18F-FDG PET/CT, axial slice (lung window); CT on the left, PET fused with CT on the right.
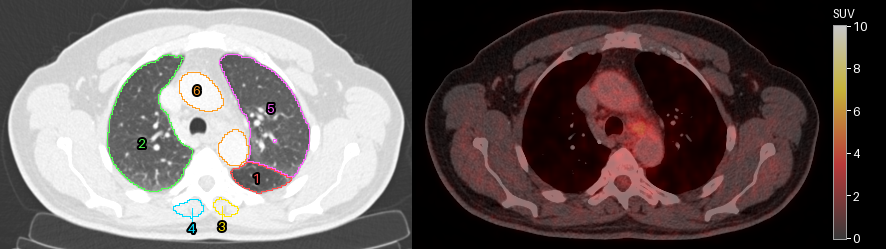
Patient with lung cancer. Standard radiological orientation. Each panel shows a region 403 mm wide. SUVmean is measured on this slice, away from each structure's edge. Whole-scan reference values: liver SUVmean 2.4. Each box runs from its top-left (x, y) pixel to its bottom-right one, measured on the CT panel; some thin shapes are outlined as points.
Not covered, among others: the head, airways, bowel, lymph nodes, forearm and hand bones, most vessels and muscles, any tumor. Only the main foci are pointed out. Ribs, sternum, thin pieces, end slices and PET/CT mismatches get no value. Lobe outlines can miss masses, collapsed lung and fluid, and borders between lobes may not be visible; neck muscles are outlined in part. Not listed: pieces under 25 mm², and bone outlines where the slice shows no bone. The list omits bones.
Thoracic level.
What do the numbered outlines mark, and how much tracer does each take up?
1: left lower lobe, SUVmean about 0.9, well below the liver
2: right upper lobe, SUVmean about 0.6, well below the liver
3: left deep back muscles, SUVmean about 0.9
4: right deep back muscles, SUVmean about 0.9
5: left upper lobe, SUVmean about 0.7, well below the liver
6: aorta, SUVmean about 2.0, below the liver
Focal uptake in the chest, near the midline, next to the aorta, at (212, 119) to (228, 134): peak SUV 4.5 in this picture.